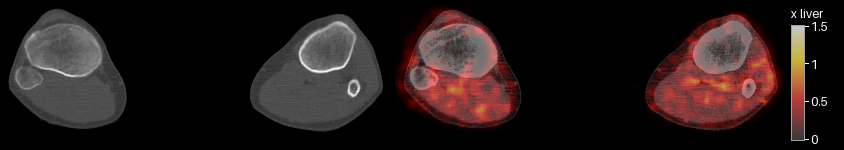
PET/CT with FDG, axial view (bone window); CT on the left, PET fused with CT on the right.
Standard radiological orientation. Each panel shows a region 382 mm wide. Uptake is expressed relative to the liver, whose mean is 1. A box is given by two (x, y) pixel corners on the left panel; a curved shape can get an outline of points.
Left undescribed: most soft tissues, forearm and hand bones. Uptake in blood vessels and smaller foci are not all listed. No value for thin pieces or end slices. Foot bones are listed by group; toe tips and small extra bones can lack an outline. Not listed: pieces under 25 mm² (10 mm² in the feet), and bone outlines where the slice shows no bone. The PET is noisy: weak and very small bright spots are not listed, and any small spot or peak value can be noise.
Level of the knees.
On this slice:
- Left fibula: (347, 78)-(360, 97)
- Right fibula: (15, 66)-(42, 89); mean uptake 0.2 times the liver's
- Left tibia: (298, 21)-(356, 73); mean uptake 0.1 times the liver's
- Right tibia: (24, 24)-(101, 77); mean uptake 0.1 times the liver's